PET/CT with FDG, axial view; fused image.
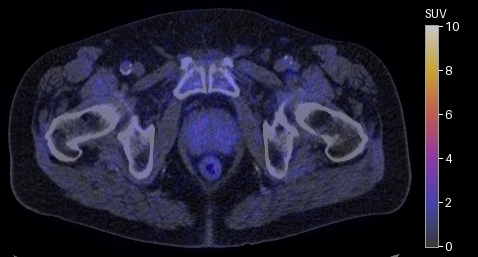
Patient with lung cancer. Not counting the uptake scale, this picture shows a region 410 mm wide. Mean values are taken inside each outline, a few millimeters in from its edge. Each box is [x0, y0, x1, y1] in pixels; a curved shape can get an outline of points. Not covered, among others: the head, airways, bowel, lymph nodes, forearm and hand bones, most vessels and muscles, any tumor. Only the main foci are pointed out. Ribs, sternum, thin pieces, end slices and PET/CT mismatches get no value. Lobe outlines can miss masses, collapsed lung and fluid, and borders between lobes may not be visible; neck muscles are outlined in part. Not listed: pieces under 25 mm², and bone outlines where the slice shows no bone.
Pelvic level.
Outlined structures:
- Left femoral artery: [290, 60, 295, 68]
- Right femoral artery: [121, 63, 130, 74]
- Left femoral vein: [274, 60, 286, 71]
- Right femoral vein: [133, 63, 144, 75]
- Left gluteus maximus: [230, 155, 380, 228]; SUVmean 0.5
- Right gluteus maximus: [45, 163, 189, 226]; SUVmean 0.5
- Left iliopsoas: [302, 67, 335, 102]; SUVmean 1.0
- Right iliopsoas: [82, 69, 116, 95]; SUVmean 1.1
- Left acetabulum and ischium: [264, 115, 297, 179]; SUVmean 0.7
- Left pubic bone: [208, 58, 238, 97]; SUVmean 1.4
- Right ischium: [121, 124, 153, 179]; SUVmean 0.7
- Right pubic bone: [173, 58, 204, 99]; SUVmean 1.6
- Left femur: [276, 99, 367, 161]; SUVmean 0.4
- Right femur: [45, 98, 134, 161]; SUVmean 0.5